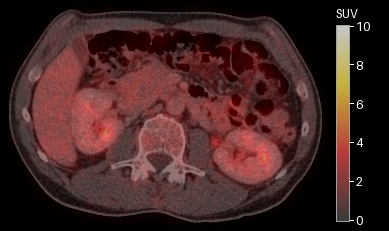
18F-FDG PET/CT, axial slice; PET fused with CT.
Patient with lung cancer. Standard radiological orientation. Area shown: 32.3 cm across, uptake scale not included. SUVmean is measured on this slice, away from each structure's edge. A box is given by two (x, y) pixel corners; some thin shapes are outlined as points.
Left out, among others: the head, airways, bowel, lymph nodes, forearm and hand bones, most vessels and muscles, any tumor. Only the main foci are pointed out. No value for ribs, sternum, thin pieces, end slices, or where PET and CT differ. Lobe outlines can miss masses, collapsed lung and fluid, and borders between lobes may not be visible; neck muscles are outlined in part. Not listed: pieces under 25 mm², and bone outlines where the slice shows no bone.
Abdominal level.
Outlined structures:
Gallbladder: (72, 38)-(87, 62); SUVmean 1.4
Left kidney: (213, 129)-(281, 182); SUVmean 2.6
Right kidney: (70, 88)-(123, 153); SUVmean 2.5
Liver: (33, 45)-(81, 165); SUVmean 2.0
Pancreas: (122, 63)-(166, 91); SUVmean 1.9
Aorta: (165, 95)-(184, 114); SUVmean 1.7
Inferior vena cava: (125, 91)-(157, 111); SUVmean 1.9
Left deep back muscles: (164, 177)-(240, 211); SUVmean 0.6
Right deep back muscles: (75, 171)-(152, 207); SUVmean 0.7
Left psoas: (189, 129)-(211, 165); SUVmean 0.8
Right psoas: (110, 129)-(132, 158); SUVmean 0.7
Vertebra: outline (156, 115) (180, 123) (184, 137) (181, 161) (200, 169) (203, 174) (185, 171) (183, 182) (179, 182) (171, 171) (162, 171) (175, 159) (163, 150) (144, 155) (154, 170) (145, 168) (135, 179) (132, 178) (131, 165) (112, 167) (138, 156) (139, 132) (144, 123); SUVmean 1.7
Right ribs: (30, 71)-(38, 79) and (22, 108)-(29, 121) and (38, 151)-(46, 161)
Left ribs: (296, 85)-(306, 96) and (302, 122)-(308, 134) and (276, 169)-(286, 178)
On PET there is increased uptake at (262, 154)-(265, 162), in or next to the left kidney (peak SUV 4.5 in this picture). On PET there is increased uptake at (101, 130)-(109, 136), in or next to the right kidney (peak SUV 4.5 in this picture).